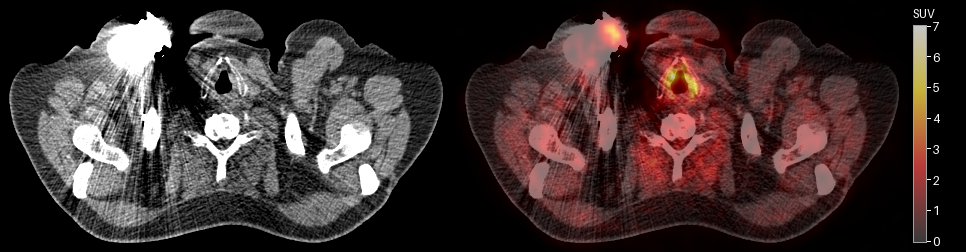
FDG PET/CT, transverse slice; left: CT; right: fused PET/CT.
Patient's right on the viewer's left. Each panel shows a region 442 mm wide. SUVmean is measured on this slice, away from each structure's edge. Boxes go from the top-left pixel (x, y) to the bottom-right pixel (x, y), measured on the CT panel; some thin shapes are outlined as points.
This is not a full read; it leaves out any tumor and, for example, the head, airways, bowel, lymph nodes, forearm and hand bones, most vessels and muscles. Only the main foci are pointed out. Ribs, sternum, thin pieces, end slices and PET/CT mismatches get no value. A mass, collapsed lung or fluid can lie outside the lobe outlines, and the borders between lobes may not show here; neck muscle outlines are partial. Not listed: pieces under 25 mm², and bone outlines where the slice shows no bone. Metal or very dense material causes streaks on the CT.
Level of the lower cervical spine.
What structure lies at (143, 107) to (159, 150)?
Right clavicle, mean SUV 1.0.
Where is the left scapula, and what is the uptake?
At (317, 124) to (370, 172) and (358, 163) to (379, 194); mean SUV 1.2.
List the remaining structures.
Left humerus: (351, 120) to (364, 124)
Cervical vertebrae (parts of two levels): (205, 114) to (238, 136) and (205, 126) to (218, 139) and (228, 128) to (237, 138) and outline (184, 131) (206, 137) (222, 151) (242, 134) (260, 131) (260, 136) (242, 142) (224, 160) (224, 176) (218, 181) (218, 157) (200, 142) (195, 144)
Right scapula: (72, 124) to (128, 197); mean SUV 1.4
Right paraspinal muscles (part): (182, 151) to (211, 187); mean SUV 2.2
Left paraspinal muscles (part): (230, 156) to (260, 189); mean SUV 1.9
Left clavicle: (286, 112) to (303, 155); mean SUV 0.8
Focal uptake at the level of the lower neck, near the midline, in front of the spine, at (208, 63) to (242, 98): SUV up to 6.7 here. There is a focus of increased uptake at the level of the lower neck, over 4 cm in front of the spine, right of the midline (SUV up to 4.5 here), at (150, 25) to (163, 39).